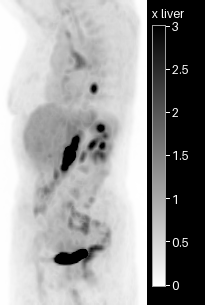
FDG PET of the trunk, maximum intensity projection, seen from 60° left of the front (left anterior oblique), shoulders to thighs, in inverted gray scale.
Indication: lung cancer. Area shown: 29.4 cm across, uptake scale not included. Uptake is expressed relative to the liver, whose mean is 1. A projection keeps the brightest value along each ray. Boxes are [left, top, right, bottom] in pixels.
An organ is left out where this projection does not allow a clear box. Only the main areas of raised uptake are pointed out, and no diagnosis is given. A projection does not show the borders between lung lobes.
From top to bottom:
- Right thyroid lobe: [51, 0, 64, 15]; projected value about 0.7 x the liver's mean
- Heart: [40, 64, 87, 110]; peak uptake 1.2 times the liver's mean
- Liver: [19, 102, 85, 175]; projected value about 1.1 x the liver's mean
- Left kidney: [79, 117, 112, 168]; peak above 3 times the liver's mean, the top of the scale
- Right kidney: [54, 124, 86, 178]; peak above 3 times the liver's mean, the top of the scale
- Urinary bladder: [50, 247, 89, 265]; peak above 3 times the liver's mean, the top of the scale
Focal uptake in the right lung field, in or next to the right lower lobe, at [88, 82, 99, 94]: peak above 3 times the liver's mean, the top of the scale. There is a focus of increased uptake in the chest, near the midline (peak uptake 1.8 times the liver's mean), at [71, 52, 87, 70].
Further areas of uptake project over the abdomen or pelvis at [82, 244, 102, 263]; peak uptake 2.8 times the liver's mean.